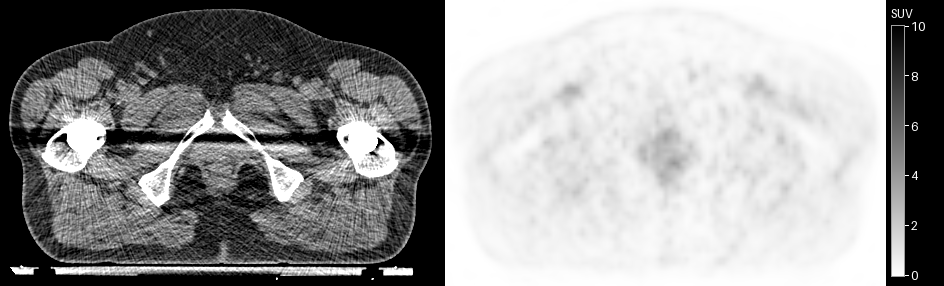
PET/CT with FDG, axial slice; CT on the left, PET in inverted gray scale on the right.
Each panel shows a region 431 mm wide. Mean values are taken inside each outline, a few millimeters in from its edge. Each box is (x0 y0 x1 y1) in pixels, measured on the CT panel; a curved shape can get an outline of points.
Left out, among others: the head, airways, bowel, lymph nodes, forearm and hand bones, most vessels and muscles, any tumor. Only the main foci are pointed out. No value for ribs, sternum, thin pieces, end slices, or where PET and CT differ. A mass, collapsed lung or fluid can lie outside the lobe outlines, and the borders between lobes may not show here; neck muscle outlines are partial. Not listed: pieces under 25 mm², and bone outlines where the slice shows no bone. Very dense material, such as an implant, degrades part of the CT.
Pelvis.
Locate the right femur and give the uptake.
At (42 118 104 172); SUVmean 0.6.
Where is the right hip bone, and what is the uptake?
Outline 206,110 212,116 212,126 182,150 170,171 168,198 157,206 146,197 140,179 171,157 189,128 205,115; SUVmean 1.0.
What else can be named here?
Left gluteus maximus: (257 187 392 246); SUVmean 0.7
Right gluteus maximus: (52 179 193 244); SUVmean 0.7
Left femur: (337 120 396 177); SUVmean 0.6
Left ischium and pubic bone: outline 226,110 252,131 253,138 271,158 302,176 288,200 279,200 274,194 271,175 259,153 223,126; SUVmean 0.8